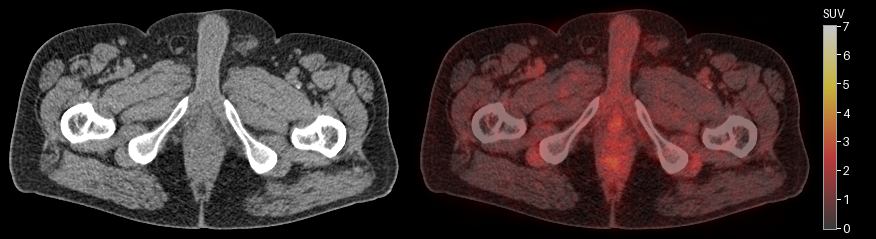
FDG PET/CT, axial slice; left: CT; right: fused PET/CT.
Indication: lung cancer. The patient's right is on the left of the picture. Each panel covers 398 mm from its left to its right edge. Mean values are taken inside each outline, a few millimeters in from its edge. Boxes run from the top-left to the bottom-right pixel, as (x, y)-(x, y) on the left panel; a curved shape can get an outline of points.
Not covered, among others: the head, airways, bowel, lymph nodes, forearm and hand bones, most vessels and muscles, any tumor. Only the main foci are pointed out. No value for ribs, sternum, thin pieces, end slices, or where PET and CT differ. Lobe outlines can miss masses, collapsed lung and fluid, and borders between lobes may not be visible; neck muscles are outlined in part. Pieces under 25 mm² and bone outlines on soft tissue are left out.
Pelvis.
| Structure | Location | Uptake |
|---|---|---|
| left gluteus maximus | (250, 168)-(368, 213) | SUVmean about 0.7 |
| right gluteus maximus | (45, 154)-(163, 207) | SUVmean about 0.7 |
| left inferior pubic (ischiopubic) ramus and ischium | outline (224, 100) (231, 103) (246, 133) (274, 151) (275, 162) (271, 169) (261, 173) (253, 169) (238, 134) (225, 115) | SUVmean about 1.0 |
| right inferior pubic (ischiopubic) ramus and ischium | outline (185, 97) (188, 97) (186, 109) (161, 137) (151, 161) (144, 164) (135, 161) (128, 150) (130, 140) (157, 130) | SUVmean about 0.9 |
| left femur | (292, 115)-(345, 157) | SUVmean about 0.7 |
| right femur | (60, 102)-(114, 142) | SUVmean about 0.7 |